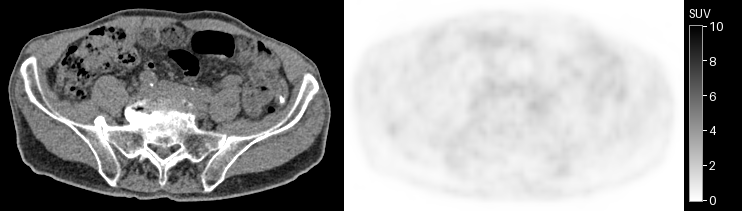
[18F]FDG PET/CT, transverse slice; CT on the left, PET in inverted gray scale on the right.
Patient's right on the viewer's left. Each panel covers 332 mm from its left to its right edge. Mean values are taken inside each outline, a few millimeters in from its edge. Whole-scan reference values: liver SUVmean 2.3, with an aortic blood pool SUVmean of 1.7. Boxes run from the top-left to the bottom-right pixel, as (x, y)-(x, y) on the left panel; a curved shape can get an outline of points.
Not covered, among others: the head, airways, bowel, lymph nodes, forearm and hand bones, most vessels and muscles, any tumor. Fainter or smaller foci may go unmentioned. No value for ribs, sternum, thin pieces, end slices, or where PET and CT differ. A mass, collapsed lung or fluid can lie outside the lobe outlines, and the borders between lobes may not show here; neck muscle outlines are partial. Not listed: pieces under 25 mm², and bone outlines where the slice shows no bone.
Pelvis.
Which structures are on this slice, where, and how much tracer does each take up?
[{"structure": "left iliac artery", "location": "(159, 81)-(210, 100) and (222, 75)-(239, 86)"}, {"structure": "right common iliac artery", "location": "(140, 73)-(156, 86)"}, {"structure": "left iliac vein", "location": "outline (154, 88) (201, 99) (207, 107) (207, 114) (204, 117) (197, 115) (189, 101) (168, 101) (153, 97)"}, {"structure": "right common iliac vein", "location": "(134, 85)-(153, 98)"}, {"structure": "left deep back muscles", "location": "(170, 169)-(198, 192)", "uptake": "SUVmean 0.9"}, {"structure": "right deep back muscles", "location": "(123, 165)-(156, 191)", "uptake": "SUVmean 0.7"}, {"structure": "left gluteus medius", "location": "outline (314, 107) (321, 112) (321, 126) (304, 149) (262, 171) (242, 175) (231, 172) (237, 161) (256, 145) (293, 132)", "uptake": "SUVmean 0.7"}, {"structure": "right gluteus medius", "location": "outline (20, 98) (87, 145) (95, 161) (83, 163) (51, 151) (29, 126) (20, 107)", "uptake": "SUVmean 0.8"}, {"structure": "left iliopsoas", "location": "(208, 87)-(289, 134)", "uptake": "SUVmean 0.8"}, {"structure": "right iliopsoas", "location": "(45, 76)-(125, 121)", "uptake": "SUVmean 0.8"}, {"structure": "left ilium", "location": "outline (305, 73) (315, 78) (318, 89) (307, 102) (301, 117) (292, 126) (246, 147) (225, 170) (222, 180) (210, 191) (205, 191) (203, 170) (226, 139) (264, 132) (286, 118) (299, 94)", "uptake": "SUVmean 1.1"}, {"structure": "right ilium", "location": "outline (29, 56) (35, 56) (39, 84) (45, 98) (60, 115) (85, 125) (93, 125) (96, 118) (102, 118) (102, 137) (112, 148) (119, 164) (115, 186) (100, 174) (93, 150) (73, 128) (46, 114) (29, 98) (22, 74) (22, 64)", "uptake": "SUVmean 1.0"}, {"structure": "sacrum", "location": "(102, 110)-(225, 180)", "uptake": "SUVmean 1.1"}]